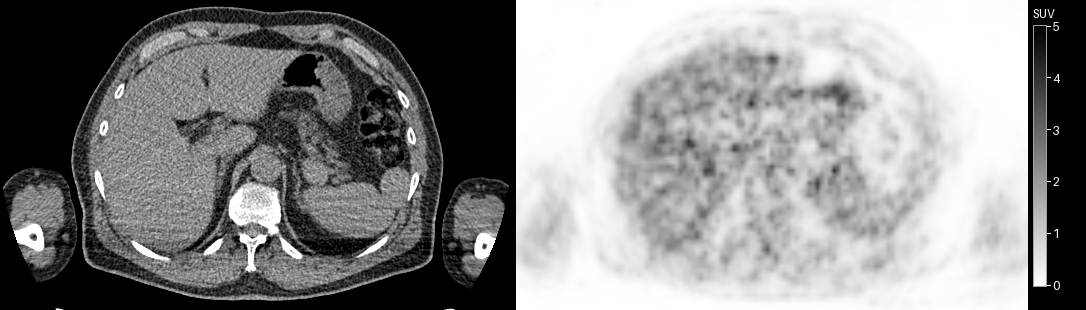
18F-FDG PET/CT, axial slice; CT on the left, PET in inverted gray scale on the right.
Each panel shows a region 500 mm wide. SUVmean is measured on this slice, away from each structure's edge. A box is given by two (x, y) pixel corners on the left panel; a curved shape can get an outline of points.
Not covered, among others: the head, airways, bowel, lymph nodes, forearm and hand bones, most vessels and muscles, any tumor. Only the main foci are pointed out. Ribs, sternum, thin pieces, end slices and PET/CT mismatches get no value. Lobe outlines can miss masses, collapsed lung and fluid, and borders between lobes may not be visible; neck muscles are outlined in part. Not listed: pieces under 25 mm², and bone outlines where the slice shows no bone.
Abdomen.
| Structure | Location | Uptake |
|---|---|---|
| left adrenal gland | (292, 166)-(300, 205) | - |
| right adrenal gland | (214, 156)-(231, 192) | - |
| liver | (101, 42)-(300, 249) | SUVmean 1.8 |
| pancreas | outline (292, 110) (303, 110) (313, 116) (317, 129) (325, 135) (322, 142) (314, 145) (311, 134) (301, 129) (291, 118) (281, 115) and (312, 144)-(347, 183) | - |
| spleen | (304, 167)-(408, 237) | SUVmean 1.5, below the liver |
| stomach | (274, 52)-(351, 122) | SUVmean 1.3, below the liver |
| aorta | (251, 152)-(280, 182) | SUVmean 1.8, similar to the liver |
| inferior vena cava | (217, 141)-(247, 155) | SUVmean 2.4, above the liver |
| portal and splenic vein | (301, 158)-(323, 182) and (206, 123)-(225, 140) and (303, 144)-(311, 151) | SUVmean 1.5, below the liver |
| left deep back muscles | (257, 246)-(333, 285) | SUVmean 0.9 |
| right deep back muscles | (174, 246)-(245, 282) | SUVmean 0.9 |
| left humerus | (475, 233)-(494, 258) | SUVmean 0.8 |
| right humerus | (14, 223)-(43, 250) | SUVmean 1.1 |
| vertebra | (229, 193)-(279, 232) and outline (241, 235) (248, 236) (252, 240) (257, 236) (265, 236) (265, 242) (258, 243) (254, 249) (254, 269) (250, 271) (246, 269) (248, 266) (248, 247) (241, 242) | SUVmean 1.6 |
| right ribs | (115, 84)-(123, 97) and (100, 121)-(106, 134) and (95, 170)-(103, 197) and (204, 240)-(221, 254) and (132, 241)-(168, 259) | - |
| left ribs | (398, 90)-(408, 106) and (408, 127)-(414, 143) and (408, 172)-(417, 198) and (360, 236)-(388, 255) and (281, 238)-(302, 259) | - |